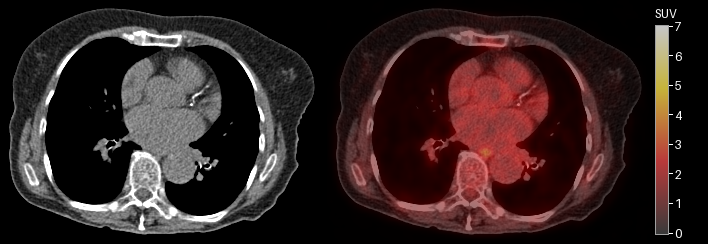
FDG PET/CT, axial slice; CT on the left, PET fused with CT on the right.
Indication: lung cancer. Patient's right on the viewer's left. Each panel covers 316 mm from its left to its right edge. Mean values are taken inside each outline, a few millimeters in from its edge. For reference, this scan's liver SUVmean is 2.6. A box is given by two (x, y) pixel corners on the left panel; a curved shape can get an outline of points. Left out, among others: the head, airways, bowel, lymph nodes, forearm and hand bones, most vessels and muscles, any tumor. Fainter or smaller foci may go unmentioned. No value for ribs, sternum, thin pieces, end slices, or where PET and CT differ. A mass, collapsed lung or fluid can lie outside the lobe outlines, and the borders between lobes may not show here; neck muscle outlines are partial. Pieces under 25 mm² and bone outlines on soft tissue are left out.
Chest.
The left lower lobe is at (167, 142)-(255, 214), SUVmean 0.7, well below the liver. Right lower lobe, (46, 125)-(139, 204), SUVmean 0.7, well below the liver. Right middle lobe, (46, 42)-(136, 133), SUVmean 0.5, well below the liver. The left upper lobe is at (190, 46)-(258, 156), SUVmean 0.5, well below the liver. Right upper lobe: outline (103, 38) (119, 38) (130, 45) (153, 46) (156, 50) (136, 61) (137, 58) (130, 49) (119, 42) (96, 41). The left atrium is at (130, 106)-(198, 147), SUVmean 1.9, below the liver. The right atrium is at (120, 63)-(149, 104), SUVmean 1.9, below the liver. Aorta, (145, 75)-(179, 105) and (163, 152)-(195, 184), SUVmean 1.9, below the liver. Junction of the right ventricular outflow tract and the main pulmonary artery, (168, 58)-(202, 88), SUVmean 1.8, below the liver. Left deep back muscles, (147, 211)-(176, 227), SUVmean 1.0. Right deep back muscles (111, 208)-(136, 222): SUVmean 0.9. The left scapula is at (260, 155)-(276, 180). Right scapula: (25, 164)-(37, 184). The sternum is at (142, 32)-(179, 46). Vertebrae (parts of two levels) (114, 152)-(170, 218) and (139, 214)-(144, 230): SUVmean 1.9. The right ribs are at (57, 51)-(75, 74) and (45, 91)-(53, 104) and (40, 118)-(45, 134) and (43, 154)-(52, 182) and (71, 198)-(121, 210). Left ribs at (240, 63)-(256, 90) and (259, 108)-(264, 121) and (259, 134)-(264, 150) and (247, 166)-(255, 190) and outline (162, 189) (163, 190) (163, 197) (166, 201) (166, 202) (168, 204) (172, 206) (182, 216) (187, 216) (188, 217) (199, 217) (202, 215) (212, 215) (213, 214) (216, 214) (217, 212) (221, 212) (222, 211) (224, 211) (226, 212) (226, 213) (222, 214) (221, 215) (221, 218) (216, 219) (215, 221) (193, 221) (192, 219) (187, 219) (183, 216) (180, 216) (179, 215) (174, 215) (168, 209) (168, 207) (164, 203) (160, 196) (160, 191).